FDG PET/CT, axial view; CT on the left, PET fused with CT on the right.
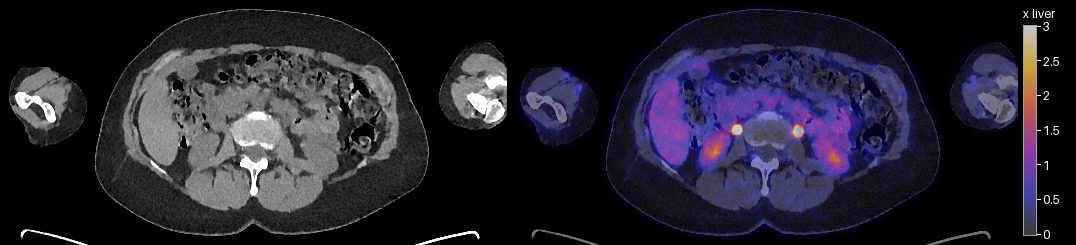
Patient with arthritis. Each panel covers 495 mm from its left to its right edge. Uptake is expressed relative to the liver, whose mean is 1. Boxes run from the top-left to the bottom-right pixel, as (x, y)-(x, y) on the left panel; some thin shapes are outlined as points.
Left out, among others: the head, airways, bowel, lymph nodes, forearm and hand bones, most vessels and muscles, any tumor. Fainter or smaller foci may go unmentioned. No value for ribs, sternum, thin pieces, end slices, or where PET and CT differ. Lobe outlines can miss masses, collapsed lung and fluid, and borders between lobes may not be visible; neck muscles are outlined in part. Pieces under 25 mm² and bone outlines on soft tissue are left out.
Abdomen.
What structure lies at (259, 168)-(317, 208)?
Left deep back muscles, mean uptake 0.3 times the liver's.
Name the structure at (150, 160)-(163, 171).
Right rib.
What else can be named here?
Pancreas: (222, 93)-(232, 98)
Right humerus: (16, 91)-(55, 122); mean uptake 0.2 times the liver's
Gallbladder: (178, 65)-(195, 76)
Aorta: (251, 97)-(266, 109)
Inferior vena cava: (227, 102)-(246, 116)
Right kidney: (188, 134)-(218, 165); mean uptake 1.6 times the liver's
Liver: (138, 79)-(178, 165); mean uptake on this slice 1.0 times the whole liver's mean
Left psoas: (279, 135)-(292, 156)
Right deep back muscles: (190, 168)-(248, 207); mean uptake 0.2 times the liver's
Left kidney: (302, 140)-(338, 172); mean uptake 1.4 times the liver's
Right psoas: (223, 134)-(231, 153)
Vertebrae (parts of two levels): (242, 113)-(270, 121) and outline (245, 157) (254, 163) (262, 159) (267, 160) (266, 169) (256, 174) (255, 195) (250, 193) (250, 171) (240, 165) (240, 160)
Left humerus: (469, 88)-(496, 113)
Further areas of uptake in the abdomen or pelvis: (281, 125)-(292, 137) and (220, 124)-(230, 134); brightest of these: peak above 3 times the liver's mean, the top of the scale.